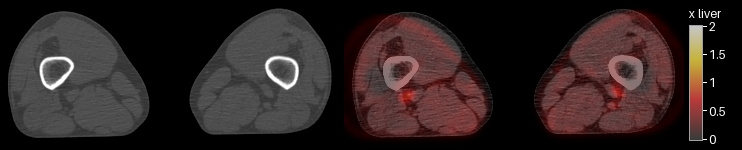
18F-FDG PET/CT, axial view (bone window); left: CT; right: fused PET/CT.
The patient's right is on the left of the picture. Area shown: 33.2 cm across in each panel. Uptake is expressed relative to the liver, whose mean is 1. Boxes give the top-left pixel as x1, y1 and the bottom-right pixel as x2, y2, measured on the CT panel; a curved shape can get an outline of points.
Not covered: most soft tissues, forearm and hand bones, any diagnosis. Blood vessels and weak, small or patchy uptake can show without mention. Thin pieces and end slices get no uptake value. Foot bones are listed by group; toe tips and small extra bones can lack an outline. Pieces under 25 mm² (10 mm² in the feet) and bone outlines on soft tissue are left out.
Thighs.
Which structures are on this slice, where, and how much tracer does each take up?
Anatomy and uptake:
- Left femur: x1=264 y1=55 x2=298 y2=90; mean uptake 0.1 times the liver's
- Right femur: x1=39 y1=56 x2=74 y2=90; mean uptake 0.2 times the liver's